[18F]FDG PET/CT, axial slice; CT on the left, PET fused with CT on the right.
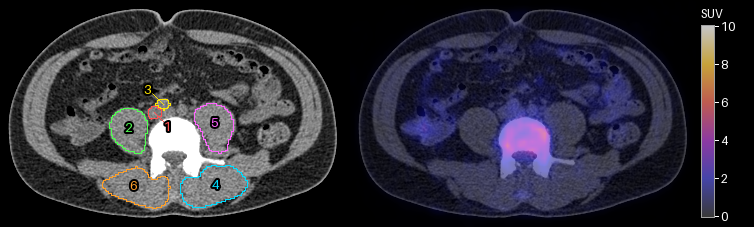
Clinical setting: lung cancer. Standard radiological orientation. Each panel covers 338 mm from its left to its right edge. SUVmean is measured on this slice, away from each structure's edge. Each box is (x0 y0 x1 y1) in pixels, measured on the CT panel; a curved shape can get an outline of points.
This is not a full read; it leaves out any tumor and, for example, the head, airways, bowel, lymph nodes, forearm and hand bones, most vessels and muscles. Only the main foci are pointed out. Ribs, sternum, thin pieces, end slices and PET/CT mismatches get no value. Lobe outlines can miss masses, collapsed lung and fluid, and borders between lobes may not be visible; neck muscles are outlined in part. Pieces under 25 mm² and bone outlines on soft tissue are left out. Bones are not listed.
Abdomen.
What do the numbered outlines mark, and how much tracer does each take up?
1: right common iliac vein
2: right psoas muscle, mean SUV 0.5
3: right common iliac artery
4: left paraspinal muscles, mean SUV 0.6
5: left psoas muscle, mean SUV 0.6
6: right paraspinal muscles, mean SUV 0.6
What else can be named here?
Left common iliac artery: (177 103 187 114)
Left common iliac vein: (162 108 176 116)